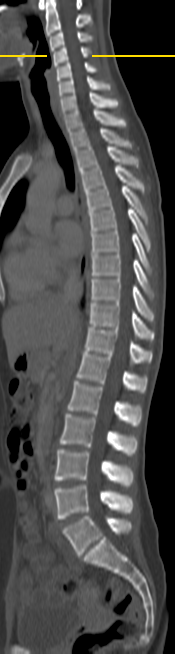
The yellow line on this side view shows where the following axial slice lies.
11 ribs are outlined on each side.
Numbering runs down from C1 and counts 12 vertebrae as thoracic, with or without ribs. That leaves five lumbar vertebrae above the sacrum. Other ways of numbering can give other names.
The slice is at C4.
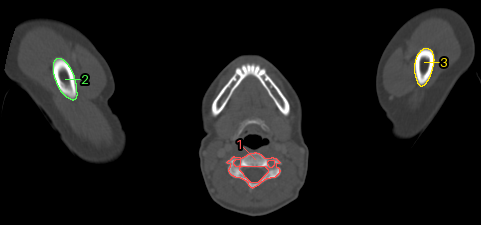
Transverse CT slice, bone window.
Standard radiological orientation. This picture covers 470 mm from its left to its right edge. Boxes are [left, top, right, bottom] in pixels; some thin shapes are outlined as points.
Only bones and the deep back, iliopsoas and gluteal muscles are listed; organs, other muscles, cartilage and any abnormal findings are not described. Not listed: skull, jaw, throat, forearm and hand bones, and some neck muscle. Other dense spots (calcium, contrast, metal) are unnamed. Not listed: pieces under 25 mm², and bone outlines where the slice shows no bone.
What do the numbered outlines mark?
1: C4 vertebra
2: right humerus
3: left humerus